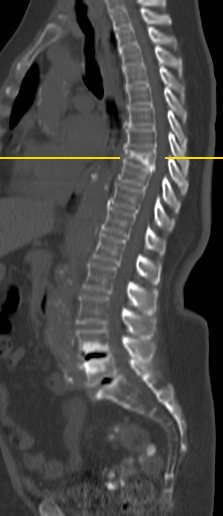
The yellow line on this side view shows where the following axial slice lies.
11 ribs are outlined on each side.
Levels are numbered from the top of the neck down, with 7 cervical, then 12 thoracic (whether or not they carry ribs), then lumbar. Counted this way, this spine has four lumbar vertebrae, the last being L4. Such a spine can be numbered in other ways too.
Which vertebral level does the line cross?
The slice is at T8.
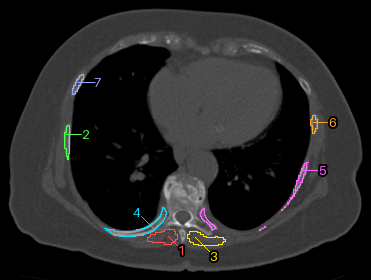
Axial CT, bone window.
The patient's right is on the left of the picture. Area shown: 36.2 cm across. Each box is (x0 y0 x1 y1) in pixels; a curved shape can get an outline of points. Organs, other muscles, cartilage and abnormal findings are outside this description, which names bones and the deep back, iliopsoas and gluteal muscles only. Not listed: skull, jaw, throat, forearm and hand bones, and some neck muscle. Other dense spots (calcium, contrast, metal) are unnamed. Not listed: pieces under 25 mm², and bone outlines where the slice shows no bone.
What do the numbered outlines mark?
1: right paraspinal muscles
2: right rib 7
3: left paraspinal muscles
4: right rib 8
5: left rib 8
6: left rib 7
7: right rib 6
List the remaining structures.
Part of T7: (178 229 185 241)
T8: (158 177 211 235)
Left rib 6: (300 79 309 94)
Right rib 5: (110 42 122 51)